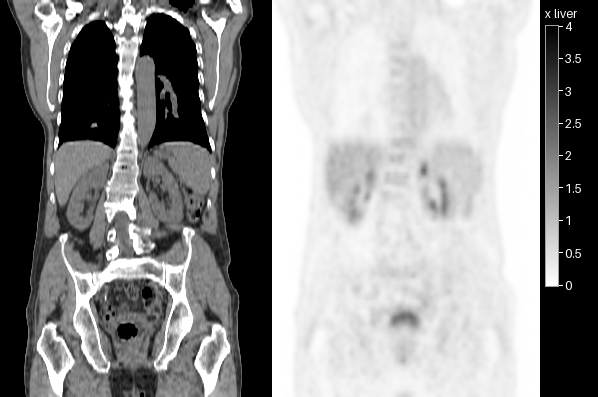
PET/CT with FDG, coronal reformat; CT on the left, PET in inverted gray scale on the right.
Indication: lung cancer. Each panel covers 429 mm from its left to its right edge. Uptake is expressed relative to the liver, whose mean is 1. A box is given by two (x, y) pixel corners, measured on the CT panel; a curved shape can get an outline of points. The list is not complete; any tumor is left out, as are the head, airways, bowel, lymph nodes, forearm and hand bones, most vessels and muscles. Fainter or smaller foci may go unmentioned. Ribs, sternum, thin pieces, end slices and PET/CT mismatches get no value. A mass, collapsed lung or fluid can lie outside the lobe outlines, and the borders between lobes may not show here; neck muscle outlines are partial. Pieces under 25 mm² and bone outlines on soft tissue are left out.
The plane lies in the back part of the trunk.
Left kidney, (144, 156)-(182, 221), mean uptake 1.3 times the liver's. Right kidney, (67, 163)-(108, 230), mean uptake 1.1 times the liver's. The liver is at (56, 141)-(110, 205), here 1.0 times the whole liver's mean. Left lower lobe, (141, 47)-(210, 152), mean uptake 0.3 times the liver's. Right lower lobe, (59, 72)-(119, 146), mean uptake 0.2 times the liver's. Left upper lobe (141, 13)-(197, 77): mean uptake 0.2 times the liver's. Right upper lobe (64, 22)-(117, 83): mean uptake 0.2 times the liver's. Spleen (160, 144)-(209, 196): mean uptake 0.8 times the liver's. The stomach is at (156, 150)-(162, 155). Aorta, (136, 56)-(156, 146), mean uptake 0.8 times the liver's. Pulmonary artery at (165, 81)-(171, 90). Left deep back muscles at (133, 0)-(145, 5). Right deep back muscles, (106, 0)-(120, 18), mean uptake 0.5 times the liver's. Left gluteus medius (190, 238)-(227, 324): mean uptake 0.4 times the liver's. Right gluteus medius (37, 241)-(64, 327): mean uptake 0.3 times the liver's. The left gluteus minimus is at outline (187, 284) (189, 284) (195, 302) (200, 306) (204, 321) (198, 321) (196, 313) (193, 312) (191, 308) (187, 293). Right gluteus minimus at (60, 278)-(74, 324). Left psoas (138, 191)-(156, 227): mean uptake 0.3 times the liver's. The left iliacus is at (166, 247)-(185, 262). The right psoas is at (90, 197)-(104, 246), mean uptake 0.2 times the liver's. Right iliacus at (65, 247)-(90, 271). Left ilium, acetabulum and ischium, outline (184, 228) (192, 228) (194, 231) (192, 255) (184, 275) (185, 296) (192, 321) (189, 330) (181, 338) (178, 349) (173, 358) (169, 359) (166, 368) (157, 371) (154, 359) (163, 349) (166, 325) (173, 305) (172, 294) (165, 287) (165, 266) (182, 266) (186, 262) (188, 247) (185, 243), mean uptake 0.6 times the liver's. Right ilium, acetabulum and ischium outline (61, 234) (66, 234) (65, 252) (71, 268) (75, 272) (80, 272) (81, 275) (92, 275) (92, 283) (95, 290) (88, 297) (88, 305) (96, 325) (102, 355) (109, 363) (107, 371) (97, 371) (96, 368) (93, 368) (92, 363) (88, 362) (81, 346) (81, 334) (75, 330) (73, 324) (76, 308) (75, 281) (62, 258) (62, 244) (59, 240): mean uptake 0.5 times the liver's. Sacrum (93, 256)-(164, 287): mean uptake 0.6 times the liver's. Left clavicle: (201, 0)-(209, 2). Right clavicle at (67, 0)-(81, 12). The left femur is at (195, 325)-(229, 396), mean uptake 0.3 times the liver's. Right femur, (37, 325)-(73, 396), mean uptake 0.2 times the liver's. Right humerus, (35, 0)-(55, 21), mean uptake 0.2 times the liver's. Left scapula outline (203, 13) (205, 13) (205, 15) (208, 16) (208, 18) (211, 19) (212, 22) (217, 22) (218, 19) (225, 19) (224, 27) (219, 38) (218, 80) (216, 96) (211, 108) (209, 103) (210, 100) (212, 100) (215, 96) (215, 88) (217, 83) (218, 41) (217, 34) (215, 33) (211, 25) (207, 24) (207, 22) (205, 21) and (227, 0)-(241, 12): mean uptake 0.2 times the liver's. The right scapula is at outline (56, 13) (58, 13) (58, 15) (59, 16) (61, 16) (61, 18) (62, 19) (62, 24) (61, 25) (60, 30) (58, 31) (58, 33) (57, 34) (57, 37) (55, 38) (54, 43) (52, 44) (52, 49) (50, 53) (50, 68) (49, 69) (49, 77) (50, 78) (50, 83) (49, 84) (49, 87) (48, 88) (48, 93) (47, 94) (48, 99) (50, 103) (50, 105) (52, 106) (52, 108) (50, 108) (50, 106) (48, 105) (48, 100) (47, 99) (47, 88) (48, 87) (48, 56) (49, 55) (49, 53) (48, 52) (48, 38) (47, 37) (47, 34) (45, 33) (45, 31) (44, 30) (42, 30) (42, 22) (52, 22) (53, 21) (53, 19) (55, 18) and (65, 6)-(74, 21), mean uptake 0.4 times the liver's. The vertebrae (parts of 18 levels) are at (124, 0)-(129, 5) and (122, 6)-(134, 18) and (105, 9)-(107, 15) and (118, 9)-(147, 24) and (133, 22)-(138, 40) and (114, 25)-(123, 33) and (119, 38)-(137, 52) and (119, 53)-(135, 68) and (119, 69)-(132, 80) and (119, 81)-(129, 93) and (122, 94)-(128, 99) and (124, 103)-(130, 105) and (123, 106)-(130, 108) and (124, 113)-(131, 118) and (122, 119)-(134, 133) and (119, 134)-(136, 152) and (115, 153)-(137, 168) and (109, 169)-(137, 190) and (105, 188)-(135, 208) and (105, 209)-(118, 221) and (126, 209)-(135, 218) and (129, 225)-(149, 237) and (107, 228)-(115, 240) and (133, 238)-(154, 252) and (106, 247)-(118, 258), mean uptake 0.7 times the liver's. The right ribs are at (90, 13)-(96, 18) and (72, 25)-(80, 37) and (108, 25)-(112, 27) and (115, 34)-(118, 43) and (64, 44)-(69, 52) and (61, 59)-(65, 68) and (59, 75)-(63, 87) and (59, 91)-(61, 102) and (57, 113)-(60, 124) and (54, 138)-(57, 149) and (51, 163)-(52, 174) and (51, 194)-(53, 202). Left ribs at (149, 6)-(162, 12) and (168, 13)-(182, 24) and (139, 22)-(145, 27) and (190, 28)-(195, 37) and (139, 34)-(141, 43) and (196, 44)-(201, 52) and (198, 59)-(202, 68) and (198, 72)-(203, 83) and (199, 91)-(203, 102) and (202, 109)-(207, 124) and (209, 138)-(214, 149) and (212, 169)-(214, 177) and (207, 200)-(210, 205).
On PET there is increased uptake at (150, 169)-(153, 174) and (171, 203)-(172, 208), in or next to the left kidney (brightest of these: peak uptake 2.3 times the liver's mean).
Further areas of uptake in the abdomen or pelvis: (122, 313)-(143, 321); peak uptake 2.3 times the liver's mean.